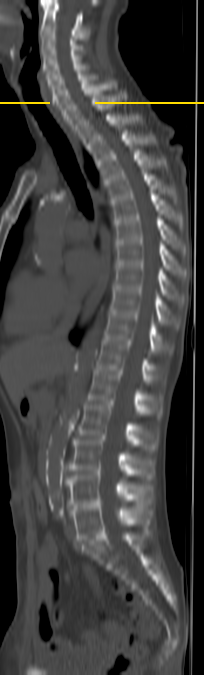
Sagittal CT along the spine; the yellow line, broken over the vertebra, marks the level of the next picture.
The line runs through the body of C7.
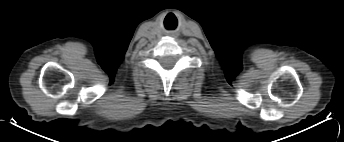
CT, axial slice, soft-tissue window.
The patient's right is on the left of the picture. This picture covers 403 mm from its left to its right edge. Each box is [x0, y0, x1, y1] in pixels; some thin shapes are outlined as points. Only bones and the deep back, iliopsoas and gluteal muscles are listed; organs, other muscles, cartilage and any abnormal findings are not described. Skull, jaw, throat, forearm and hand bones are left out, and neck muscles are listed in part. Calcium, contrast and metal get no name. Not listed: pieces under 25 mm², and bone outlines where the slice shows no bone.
[{"structure": "C7 vertebra", "location": "[152, 39, 181, 55]"}, {"structure": "part of T1", "location": "outline 183,58 196,58 200,65 181,69 174,77 167,94 161,76 153,68 142,65 144,61 153,60 162,69 169,71"}, {"structure": "left clavicle", "location": "[238, 90, 260, 107]"}, {"structure": "right clavicle", "location": "[80, 85, 104, 100]"}, {"structure": "left humerus", "location": "[267, 67, 302, 107]"}, {"structure": "right humerus", "location": "[39, 62, 73, 99]"}, {"structure": "left scapula", "location": "[261, 105, 281, 119]"}, {"structure": "right scapula", "location": "[57, 97, 76, 113] and [77, 94, 79, 101]"}, {"structure": "left deep back muscles", "location": "[174, 76, 192, 97]"}, {"structure": "right deep back muscles", "location": "[140, 73, 160, 95]"}]